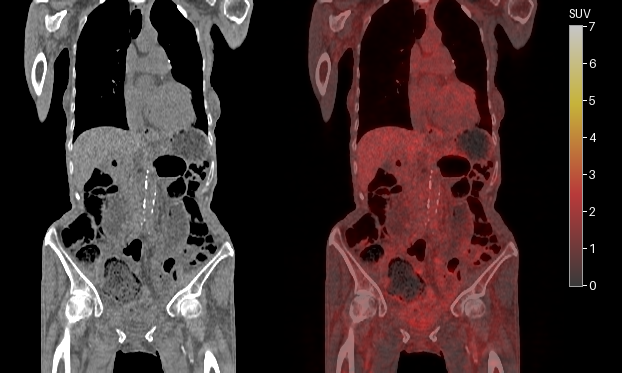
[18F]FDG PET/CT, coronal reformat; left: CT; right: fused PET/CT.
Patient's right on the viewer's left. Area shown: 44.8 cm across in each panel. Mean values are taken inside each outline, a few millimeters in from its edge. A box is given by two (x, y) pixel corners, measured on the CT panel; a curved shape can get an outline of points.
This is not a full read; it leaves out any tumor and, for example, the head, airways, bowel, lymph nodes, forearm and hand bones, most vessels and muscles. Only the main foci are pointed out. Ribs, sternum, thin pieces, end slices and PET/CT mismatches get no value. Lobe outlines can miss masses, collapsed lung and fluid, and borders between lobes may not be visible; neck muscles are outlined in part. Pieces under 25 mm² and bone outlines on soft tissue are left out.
The plane lies in the middle of the trunk.
Urinary bladder, (122, 319)-(143, 327), peak SUV 2.6 in this picture. Liver, (73, 126)-(140, 190) and (152, 133)-(166, 138), SUVmean about 1.8. The right lower lobe is at (73, 112)-(127, 138), SUVmean about 0.4. Right middle lobe, (75, 67)-(124, 125), SUVmean about 0.3. Left upper lobe (150, 0)-(206, 132): SUVmean about 0.3. The right upper lobe is at (76, 0)-(129, 72), SUVmean about 0.3. Pancreas (116, 163)-(127, 181): SUVmean about 1.5. The stomach is at (155, 127)-(207, 162), SUVmean about 0.7. Myocardium outline (168, 81) (180, 82) (189, 90) (193, 119) (187, 125) (156, 125) (149, 117) (151, 111) (158, 120) (168, 124) (178, 124) (188, 119) (190, 111) (186, 104) (186, 96) (183, 90) (178, 85) (164, 87) (162, 85) (163, 82): SUVmean about 1.4. The left atrium is at (146, 94)-(156, 108) and (139, 79)-(145, 85). Right atrium, (123, 84)-(141, 115), SUVmean about 1.4. The left ventricle is at (152, 86)-(189, 123), SUVmean about 1.5. Aorta, (144, 161)-(155, 216) and (137, 30)-(157, 51), SUVmean about 1.5. Right iliac artery at (130, 232)-(137, 237). Right external iliac vein at (98, 279)-(102, 286). Inferior vena cava, (127, 112)-(143, 138), SUVmean about 1.2. Pulmonary artery (135, 49)-(168, 72): SUVmean about 1.5. The left gluteus medius is at (218, 264)-(230, 297), SUVmean about 0.6. The right gluteus medius is at (43, 247)-(56, 305), SUVmean about 0.6. Left gluteus minimus (207, 264)-(222, 301): SUVmean about 0.9. Right gluteus minimus, (54, 257)-(67, 303), SUVmean about 0.8. Left iliopsoas, outline (208, 259) (211, 260) (207, 261) (185, 286) (180, 288) (177, 286) (177, 264) (180, 264) (184, 270) (190, 270) and (193, 322)-(201, 336), SUVmean about 1.0. Right iliopsoas, outline (106, 242) (108, 244) (108, 256) (96, 277) (96, 282) (90, 282) (83, 275) (83, 272) (78, 269) (70, 253) (78, 261) (91, 264) (97, 258) (100, 249) and (73, 328)-(77, 335), SUVmean about 1.2. Left ilium and acetabulum outline (224, 242) (228, 242) (231, 247) (231, 256) (228, 254) (217, 261) (204, 279) (199, 295) (186, 299) (180, 310) (170, 316) (166, 307) (172, 296) (191, 282) (191, 279) (203, 269) (205, 264) (216, 256): SUVmean about 1.1. The left pubic bone is at (146, 326)-(154, 342). The right ilium and acetabulum are at outline (51, 227) (56, 232) (57, 241) (61, 248) (74, 262) (77, 269) (82, 272) (82, 275) (93, 285) (102, 307) (99, 316) (95, 316) (95, 306) (91, 301) (84, 297) (73, 297) (70, 293) (71, 281) (65, 271) (64, 264) (53, 247) (49, 243) (45, 245) (46, 232), SUVmean about 1.1. Right pubic bone: (116, 330)-(124, 342). Left femur (181, 298)-(200, 318) and (204, 349)-(218, 372): SUVmean about 0.9. Right femur outline (76, 294) (89, 298) (91, 312) (89, 316) (80, 318) (69, 326) (69, 372) (52, 372) (54, 352) (64, 336) (65, 307) (69, 298): SUVmean about 1.0. Left humerus, (223, 0)-(248, 23), SUVmean about 0.9. Right humerus (31, 52)-(45, 95): SUVmean about 0.9. Left scapula: (206, 0)-(215, 5). Right scapula, (45, 9)-(66, 31) and (37, 0)-(48, 1), SUVmean about 1.0. The vertebrae (parts of two levels) are at (137, 0)-(143, 1) and (135, 2)-(139, 3). Right ribs: (99, 0)-(104, 3) and (79, 17)-(85, 29) and (73, 45)-(75, 53) and (73, 67)-(75, 78) and (73, 88)-(75, 95) and (71, 103)-(74, 110) and (71, 118)-(74, 128) and (68, 139)-(71, 149) and (69, 161)-(72, 171). Left ribs: (177, 6)-(185, 16) and (195, 28)-(198, 40) and (202, 60)-(204, 70) and (203, 81)-(204, 91) and (204, 101)-(206, 106) and (207, 114)-(211, 123) and (208, 131)-(211, 143) and (207, 161)-(212, 181).